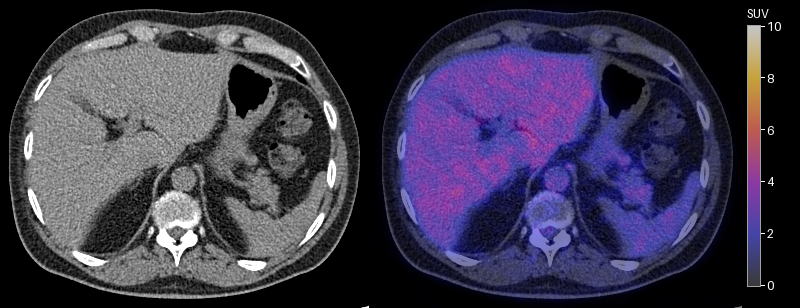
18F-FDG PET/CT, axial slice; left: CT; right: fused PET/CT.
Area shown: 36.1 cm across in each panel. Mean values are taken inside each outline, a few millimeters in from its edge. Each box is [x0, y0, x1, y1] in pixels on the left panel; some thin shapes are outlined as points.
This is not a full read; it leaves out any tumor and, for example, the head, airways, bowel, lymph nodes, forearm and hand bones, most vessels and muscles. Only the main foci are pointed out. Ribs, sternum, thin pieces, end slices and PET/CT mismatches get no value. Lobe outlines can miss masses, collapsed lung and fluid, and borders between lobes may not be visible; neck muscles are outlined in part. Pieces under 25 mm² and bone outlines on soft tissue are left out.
Abdominal level.
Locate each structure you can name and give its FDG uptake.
The right adrenal gland is at [137, 174, 145, 183]. Gallbladder: [79, 100, 88, 108]. The liver is at [31, 46, 238, 248], SUVmean 3.1. The pancreas is at [251, 171, 276, 211], SUVmean 2.6. Spleen, [223, 177, 322, 256], SUVmean 2.2. Stomach [206, 61, 276, 179]: SUVmean 0.5. Aorta [171, 166, 196, 191]: SUVmean 2.4. Inferior vena cava at [142, 154, 156, 166]. The portal and splenic vein is at [120, 115, 139, 134]. The left deep back muscles are at [182, 249, 241, 282], SUVmean 1.0. Right deep back muscles, [108, 249, 172, 280], SUVmean 1.0. The vertebrae (parts of two levels) are at [173, 215, 198, 226] and [157, 231, 172, 240] and [182, 231, 195, 240] and outline 194,238 196,238 196,242 181,252 178,263 176,263 173,252 157,242 157,240 165,241 166,243 172,243 174,246 179,246 183,241 193,240. Right ribs at [34, 77, 50, 100] and [25, 134, 31, 159] and [29, 191, 44, 223] and [74, 252, 107, 265]. The left ribs are at [291, 57, 310, 77] and [325, 101, 335, 130] and [328, 160, 335, 188] and [299, 214, 322, 245] and [239, 260, 264, 270].